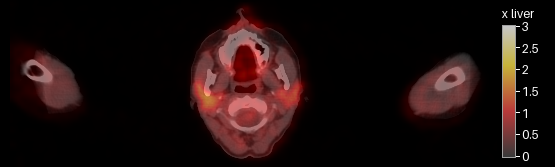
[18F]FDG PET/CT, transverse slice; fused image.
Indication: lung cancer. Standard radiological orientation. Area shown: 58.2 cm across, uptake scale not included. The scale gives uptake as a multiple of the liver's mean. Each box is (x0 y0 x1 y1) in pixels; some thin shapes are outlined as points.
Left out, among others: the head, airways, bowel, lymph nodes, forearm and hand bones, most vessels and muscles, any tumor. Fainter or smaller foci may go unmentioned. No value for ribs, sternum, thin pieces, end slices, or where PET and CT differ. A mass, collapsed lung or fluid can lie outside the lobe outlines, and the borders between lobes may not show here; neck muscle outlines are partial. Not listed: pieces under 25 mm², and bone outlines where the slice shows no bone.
Level of the upper cervical spine.
Outlined structures:
- Left humerus: (435 67 465 90); about 0.4 x liver
- Right humerus: (31 62 51 82)
- Cervical vertebrae (parts of two levels): (238 96 258 108) and (228 100 238 115) and (257 100 266 112) and (231 119 265 131)
Focal uptake at the level of the upper neck, far right of the midline, at (199 86 214 105): up to 1.7 x liver.